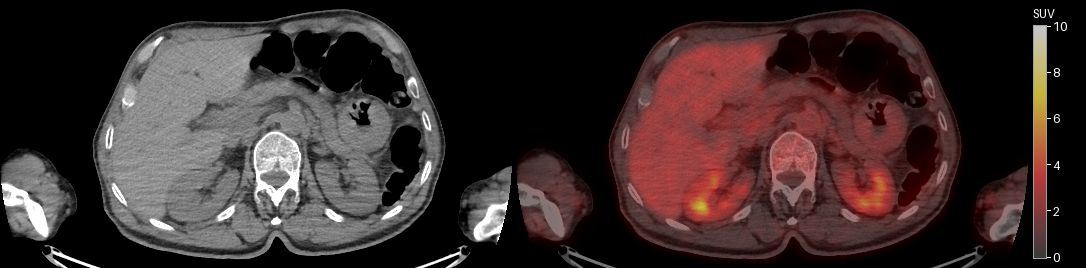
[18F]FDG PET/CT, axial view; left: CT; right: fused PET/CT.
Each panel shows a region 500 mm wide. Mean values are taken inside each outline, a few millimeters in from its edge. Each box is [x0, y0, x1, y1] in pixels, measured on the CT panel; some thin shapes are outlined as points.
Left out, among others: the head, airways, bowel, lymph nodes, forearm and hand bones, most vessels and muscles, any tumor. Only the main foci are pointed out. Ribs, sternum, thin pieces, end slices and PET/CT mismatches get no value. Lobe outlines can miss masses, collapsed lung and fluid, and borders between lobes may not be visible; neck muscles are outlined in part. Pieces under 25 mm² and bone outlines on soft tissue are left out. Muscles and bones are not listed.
Abdominal level.
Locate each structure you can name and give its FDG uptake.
Left adrenal gland: [314, 130, 322, 140]. Left kidney, [315, 159, 379, 212], SUVmean about 3.4. Right kidney [167, 167, 239, 220]: SUVmean about 3.8. Liver [112, 35, 263, 217]: SUVmean about 2.5. The pancreas is at outline 306,95 317,96 330,105 337,137 347,145 347,154 329,146 321,132 320,118 306,100 and [246, 81, 294, 104], SUVmean about 1.4. Stomach, [338, 102, 388, 149], SUVmean about 1.6. Aorta [278, 110, 305, 134]: SUVmean about 2.0. The inferior vena cava is at [223, 118, 253, 146], SUVmean about 2.0. The portal and splenic vein is at [215, 112, 231, 123] and [272, 87, 288, 95].
Increased uptake in or close to the left kidney lies at [340, 174, 369, 208]; peak SUV 5.3 in this picture. On PET there is increased uptake at [173, 191, 193, 215] and [194, 175, 202, 187], in or next to the right kidney (brightest of these: peak SUV 7.4 in this picture).